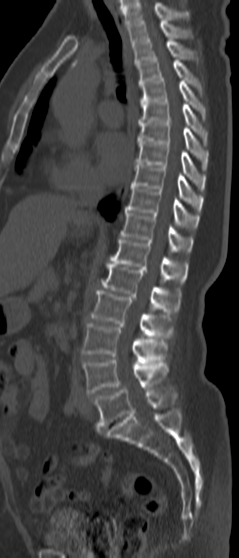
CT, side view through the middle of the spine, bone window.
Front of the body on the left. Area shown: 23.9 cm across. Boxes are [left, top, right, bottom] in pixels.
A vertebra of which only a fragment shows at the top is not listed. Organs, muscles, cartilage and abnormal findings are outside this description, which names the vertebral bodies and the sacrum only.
Vertebral levels from the top down:
- C7: [121, 0, 129, 8] (cut by the top edge)
- T1: [124, 7, 141, 23]
- T2: [129, 24, 147, 41]
- T3: [134, 42, 153, 59]
- T4: [139, 61, 159, 80]
- T5: [142, 81, 165, 101]
- T6: [143, 102, 169, 122]
- T7: [140, 123, 169, 143]
- T8: [139, 144, 169, 164]
- T9: [136, 168, 165, 188]
- T10: [130, 190, 161, 212]
- T11: [124, 216, 155, 239]
- T12: [114, 240, 148, 266]
- L1: [104, 265, 141, 293]
- L2: [95, 293, 129, 323]
- L3: [83, 324, 119, 353]
- L4: [85, 360, 117, 391]
- L5: [97, 390, 129, 424]
- Sacrum and coccyx: [106, 411, 203, 539]